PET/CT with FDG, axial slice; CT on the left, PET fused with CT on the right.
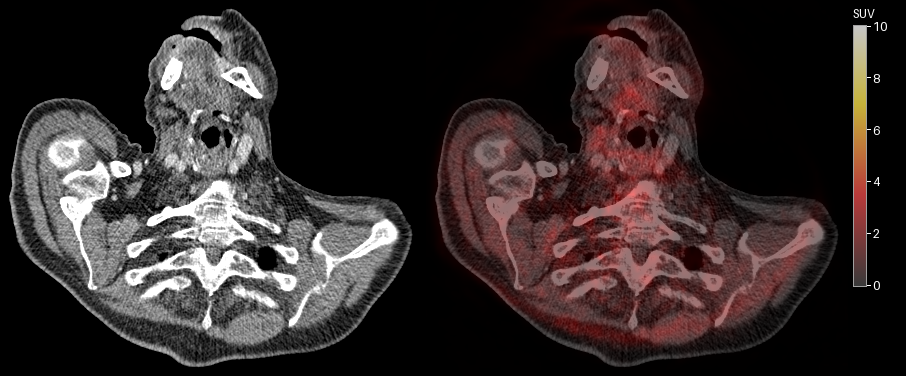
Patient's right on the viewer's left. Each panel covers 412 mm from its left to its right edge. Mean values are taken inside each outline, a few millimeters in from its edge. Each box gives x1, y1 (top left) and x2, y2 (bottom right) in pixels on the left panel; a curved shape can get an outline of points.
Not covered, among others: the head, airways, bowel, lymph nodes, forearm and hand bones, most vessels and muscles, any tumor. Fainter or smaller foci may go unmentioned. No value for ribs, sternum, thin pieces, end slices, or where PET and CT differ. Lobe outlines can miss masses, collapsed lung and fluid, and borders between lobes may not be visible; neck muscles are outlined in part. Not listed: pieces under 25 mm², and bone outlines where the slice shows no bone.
Level of the thoracic inlet.
Structures:
- Left upper lobe: x1=261 y1=249 x2=272 y2=268
- Left deep back muscles: x1=215 y1=283 x2=244 y2=324; SUVmean about 0.9
- Right deep back muscles: x1=169 y1=281 x2=204 y2=319; SUVmean about 1.0
- Right clavicle: x1=107 y1=161 x2=130 y2=176
- Right humerus: x1=47 y1=135 x2=82 y2=168; SUVmean about 0.6
- Left scapula: outline 385,220 394,227 395,237 334,266 329,272 328,288 320,294 314,293 314,304 307,299 293,320 305,293 318,283 316,280 319,283 322,280 325,272 324,258 311,255 314,238 320,235 319,245 328,255 342,257 360,245 376,224; SUVmean about 1.2
- Right scapula: outline 98,162 106,163 112,175 106,196 93,202 92,210 82,221 81,237 95,286 91,288 88,285 88,265 73,224 59,199 60,193 67,191 60,183 68,173 90,171; SUVmean about 1.0
- Vertebrae (parts of five levels): x1=198 y1=181 x2=234 y2=205 and x1=193 y1=204 x2=235 y2=227 and x1=198 y1=228 x2=235 y2=243 and x1=181 y1=248 x2=248 y2=294 and x1=175 y1=277 x2=189 y2=290 and x1=233 y1=286 x2=244 y2=294 and x1=202 y1=308 x2=211 y2=328; SUVmean about 1.6
- Right ribs: x1=149 y1=214 x2=161 y2=225 and x1=129 y1=239 x2=153 y2=256 and outline 182,253 187,253 189,257 182,266 145,273 141,282 137,283 129,282 125,276 133,269 148,268 and x1=144 y1=281 x2=175 y2=296
- Left ribs: x1=254 y1=218 x2=278 y2=231 and x1=245 y1=232 x2=255 y2=240 and x1=271 y1=245 x2=297 y2=262 and outline 241,255 264,271 291,275 295,280 294,285 284,290 274,277 242,274 239,268 and x1=258 y1=297 x2=274 y2=305